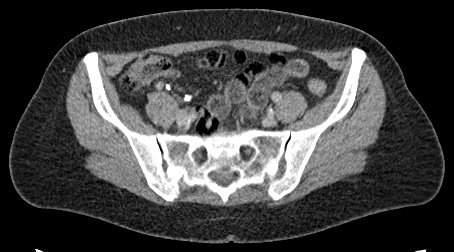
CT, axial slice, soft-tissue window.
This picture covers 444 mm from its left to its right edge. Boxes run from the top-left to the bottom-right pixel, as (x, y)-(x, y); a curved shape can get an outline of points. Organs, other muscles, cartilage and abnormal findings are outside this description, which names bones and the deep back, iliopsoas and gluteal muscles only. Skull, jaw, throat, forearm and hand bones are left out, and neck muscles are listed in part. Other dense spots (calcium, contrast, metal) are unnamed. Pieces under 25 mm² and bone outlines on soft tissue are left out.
Pelvis.
Labeled structures:
- Left ilium: outline (353, 48) (362, 50) (365, 58) (357, 74) (351, 106) (319, 134) (297, 184) (275, 200) (269, 194) (269, 188) (286, 172) (286, 148) (292, 131) (308, 130) (322, 124) (343, 100) (349, 84)
- Right ilium: outline (89, 53) (97, 53) (98, 73) (106, 100) (118, 120) (136, 133) (155, 136) (162, 169) (169, 168) (177, 178) (178, 194) (172, 200) (166, 200) (150, 187) (126, 134) (96, 109) (84, 61)
- Sacrum: (158, 130)-(288, 201)
- Left deep back muscles: (233, 188)-(265, 204)
- Right deep back muscles: (184, 187)-(218, 204)
- Left gluteus maximus: (299, 153)-(365, 192)
- Right gluteus maximus: outline (89, 154) (100, 154) (128, 168) (148, 187) (151, 195) (138, 194) (117, 181) (96, 174) (86, 166) (84, 159)
- Left gluteus medius: outline (372, 74) (382, 87) (383, 106) (371, 140) (340, 150) (317, 166) (309, 167) (310, 158) (324, 134) (356, 109) (366, 92) (367, 78)
- Right gluteus medius: outline (72, 91) (128, 145) (137, 161) (137, 169) (122, 164) (101, 150) (90, 149) (78, 140) (67, 112) (67, 98)
- Left gluteus minimus: (358, 73)-(365, 95)
- Right gluteus minimus: (81, 73)-(98, 117)
- Left iliopsoas: outline (346, 64) (349, 64) (349, 78) (345, 93) (323, 120) (312, 126) (296, 127) (294, 121) (278, 117) (275, 102) (279, 96) (302, 94) (305, 99) (303, 113) (306, 114) (335, 89)
- Right iliopsoas: (106, 85)-(177, 133)